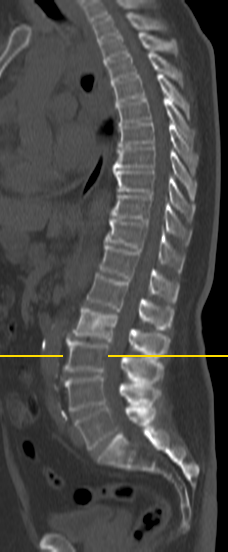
The yellow line on this side view shows where the following axial slice lies.
The slice is at L3.
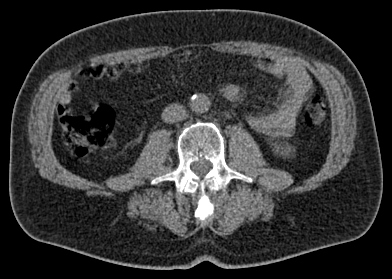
CT, axial slice, soft-tissue window.
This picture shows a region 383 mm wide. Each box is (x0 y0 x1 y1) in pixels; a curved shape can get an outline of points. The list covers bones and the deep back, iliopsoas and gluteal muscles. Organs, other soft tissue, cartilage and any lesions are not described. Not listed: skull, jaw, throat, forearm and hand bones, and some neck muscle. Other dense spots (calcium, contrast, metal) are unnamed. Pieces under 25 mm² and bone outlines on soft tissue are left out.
[{"structure": "part of L2", "location": "(195 199 211 218) and (184 179 197 192) and (209 181 217 189)"}, {"structure": "L3 vertebra", "location": "outline 195,124 213,124 219,130 226,166 251,181 231,178 225,187 221,186 214,175 206,178 214,164 208,158 198,158 188,164 188,169 197,178 188,178 182,189 178,190 173,180 152,183 177,169 180,164 178,138 183,130"}, {"structure": "left deep back muscles", "location": "(213 183 269 232)"}, {"structure": "right deep back muscles", "location": "(131 186 193 232)"}, {"structure": "left psoas", "location": "(228 126 262 170)"}, {"structure": "right psoas", "location": "(136 131 170 175)"}]